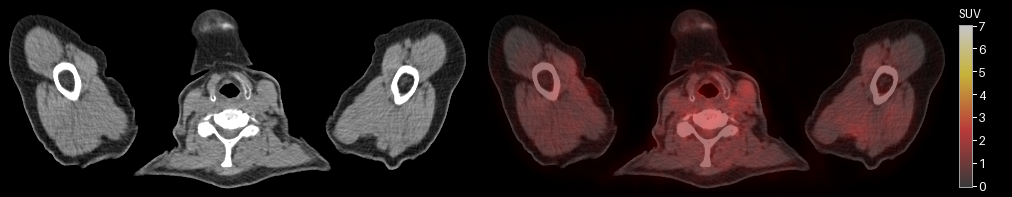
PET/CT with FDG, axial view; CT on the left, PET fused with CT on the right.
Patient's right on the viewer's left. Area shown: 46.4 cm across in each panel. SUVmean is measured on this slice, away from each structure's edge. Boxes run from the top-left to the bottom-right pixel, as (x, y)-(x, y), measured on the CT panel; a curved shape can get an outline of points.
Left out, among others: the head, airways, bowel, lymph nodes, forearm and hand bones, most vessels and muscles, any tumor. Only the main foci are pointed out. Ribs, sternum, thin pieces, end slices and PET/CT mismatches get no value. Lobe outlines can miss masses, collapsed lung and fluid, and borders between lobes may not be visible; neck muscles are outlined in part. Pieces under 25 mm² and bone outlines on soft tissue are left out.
Middle of the neck.
Left deep back muscles (part) (235, 142)-(259, 165): SUVmean 1.1. Right deep back muscles (part), (200, 144)-(219, 162), SUVmean 1.0. Left humerus, (391, 64)-(418, 105), SUVmean 0.9. Right humerus, (53, 61)-(81, 101), SUVmean 0.9. Cervical vertebrae (parts of two levels), (205, 110)-(248, 128) and outline (201, 122) (208, 122) (223, 139) (234, 139) (249, 126) (256, 126) (257, 132) (253, 135) (241, 135) (231, 146) (230, 166) (223, 166) (221, 164) (226, 158) (225, 142) (214, 132) (201, 135) (198, 132), SUVmean 1.9.